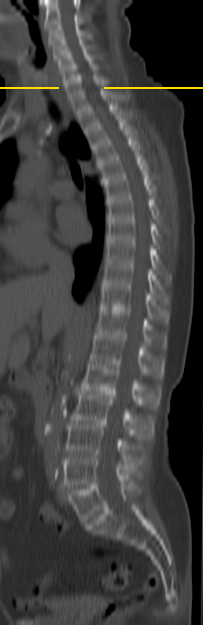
The yellow line on this side view shows where the following axial slice lies.
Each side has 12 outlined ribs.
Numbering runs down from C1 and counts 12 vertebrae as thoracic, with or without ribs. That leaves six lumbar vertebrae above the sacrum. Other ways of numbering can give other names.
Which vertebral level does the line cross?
The line crosses the C7 vertebral body.
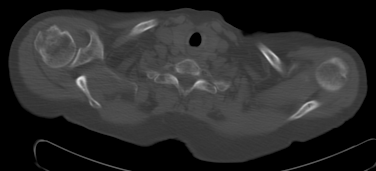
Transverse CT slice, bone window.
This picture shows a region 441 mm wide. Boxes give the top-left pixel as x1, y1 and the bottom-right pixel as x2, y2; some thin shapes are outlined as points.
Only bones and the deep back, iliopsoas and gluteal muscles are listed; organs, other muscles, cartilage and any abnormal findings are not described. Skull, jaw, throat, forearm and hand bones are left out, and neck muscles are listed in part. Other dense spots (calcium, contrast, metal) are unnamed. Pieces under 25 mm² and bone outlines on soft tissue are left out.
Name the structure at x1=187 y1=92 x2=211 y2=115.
Left deep back muscles.
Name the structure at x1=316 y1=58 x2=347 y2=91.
Left humerus.
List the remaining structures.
Left 1st rib: x1=212 y1=79 x2=228 y2=90
Left scapula: x1=290 y1=100 x2=321 y2=118
Right deep back muscles: x1=155 y1=85 x2=176 y2=107
Right scapula: x1=69 y1=32 x2=103 y2=66 and outline 81,75 85,76 88,91 99,105 91,104 88,97 75,83 75,80
Right humerus: x1=35 y1=26 x2=76 y2=67
Right 1st rib: x1=147 y1=70 x2=159 y2=78
C7 vertebra: x1=159 y1=59 x2=212 y2=79 and x1=185 y1=84 x2=199 y2=93 and x1=170 y1=82 x2=179 y2=88
Left clavicle: outline 262,47 268,49 280,60 281,67 286,70 287,75 273,66 262,51
Right clavicle: x1=130 y1=20 x2=154 y2=36
Part of T1: x1=154 y1=74 x2=177 y2=83 and x1=195 y1=80 x2=216 y2=92